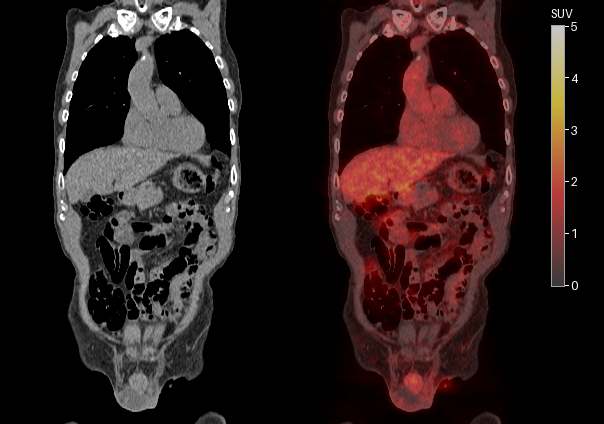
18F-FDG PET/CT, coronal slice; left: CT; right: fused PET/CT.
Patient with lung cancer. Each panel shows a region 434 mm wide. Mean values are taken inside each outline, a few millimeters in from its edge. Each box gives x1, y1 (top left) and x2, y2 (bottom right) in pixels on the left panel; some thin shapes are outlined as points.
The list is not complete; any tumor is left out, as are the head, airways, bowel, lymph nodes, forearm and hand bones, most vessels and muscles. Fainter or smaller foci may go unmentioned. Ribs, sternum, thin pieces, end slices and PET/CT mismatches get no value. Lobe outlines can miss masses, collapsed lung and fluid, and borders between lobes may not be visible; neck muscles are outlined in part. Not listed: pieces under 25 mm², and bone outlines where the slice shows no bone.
The plane lies in the front part of the trunk.
The gallbladder is at x1=81 y1=191 x2=94 y2=202, SUVmean about 2.1. Liver x1=65 y1=146 x2=174 y2=203: SUVmean about 1.8. Left lower lobe: x1=209 y1=133 x2=230 y2=153. Right lower lobe, outline 85,129 105,129 121,136 113,142 96,145 91,149 82,151 70,161 63,172 65,168 65,143 68,137 76,135, SUVmean about 0.2. Right middle lobe x1=67 y1=79 x2=128 y2=138: SUVmean about 0.2. Left upper lobe x1=156 y1=30 x2=228 y2=140: SUVmean about 0.3. The right upper lobe is at x1=77 y1=36 x2=136 y2=93, SUVmean about 0.3. Pancreas, x1=134 y1=189 x2=163 y2=207, SUVmean about 1.0. Stomach, x1=172 y1=163 x2=205 y2=192 and x1=124 y1=182 x2=152 y2=203, SUVmean about 0.9. The myocardium is at x1=161 y1=114 x2=205 y2=153, SUVmean about 0.8. Right atrium x1=122 y1=105 x2=148 y2=145: SUVmean about 1.3. The left ventricle is at x1=173 y1=120 x2=200 y2=147, SUVmean about 1.2. Right ventricle x1=140 y1=124 x2=167 y2=149: SUVmean about 1.2. Aorta, x1=128 y1=53 x2=158 y2=119, SUVmean about 1.5. Portal and splenic vein: x1=115 y1=176 x2=118 y2=179. Pulmonary artery, x1=154 y1=84 x2=179 y2=113, SUVmean about 1.4. The left clavicle is at x1=152 y1=8 x2=171 y2=29, SUVmean about 0.7. Right clavicle, x1=117 y1=9 x2=135 y2=31, SUVmean about 1.0. Right ribs at x1=107 y1=26 x2=110 y2=35 and x1=95 y1=36 x2=101 y2=42 and x1=81 y1=53 x2=85 y2=59 and x1=71 y1=71 x2=77 y2=80 and x1=65 y1=92 x2=71 y2=100 and x1=63 y1=111 x2=67 y2=121 and x1=59 y1=137 x2=64 y2=151 and x1=58 y1=173 x2=62 y2=187. Left ribs at x1=191 y1=28 x2=198 y2=35 and x1=206 y1=41 x2=212 y2=48 and x1=215 y1=56 x2=222 y2=67 and x1=223 y1=79 x2=229 y2=87 and x1=228 y1=99 x2=233 y2=110 and x1=230 y1=129 x2=233 y2=142 and x1=231 y1=165 x2=235 y2=183 and x1=230 y1=189 x2=232 y2=196.